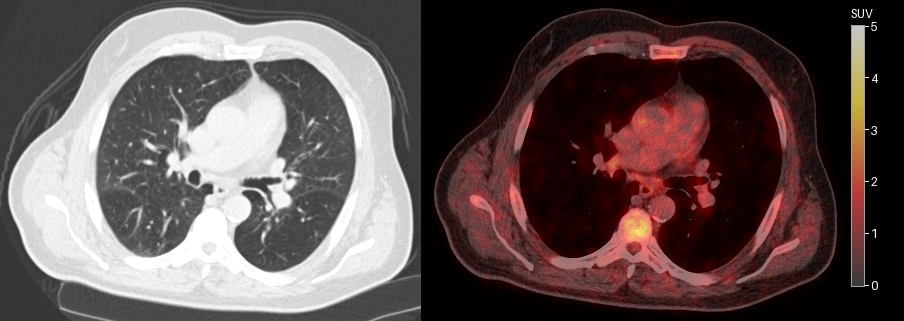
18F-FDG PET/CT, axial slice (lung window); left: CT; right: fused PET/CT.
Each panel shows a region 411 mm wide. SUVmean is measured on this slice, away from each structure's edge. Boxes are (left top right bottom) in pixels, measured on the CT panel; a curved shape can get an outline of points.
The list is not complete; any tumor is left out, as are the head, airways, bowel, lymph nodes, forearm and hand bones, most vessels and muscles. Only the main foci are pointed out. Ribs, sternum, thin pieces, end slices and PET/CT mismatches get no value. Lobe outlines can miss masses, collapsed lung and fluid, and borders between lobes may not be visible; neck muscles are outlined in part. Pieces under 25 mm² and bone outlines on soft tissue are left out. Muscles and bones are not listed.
The slice passes through the chest.
Structures:
Left lower lobe: (234 190 345 271); SUVmean 0.3
Right lower lobe: (98 181 213 255); SUVmean 0.4
Left upper lobe: (254 58 354 195); SUVmean 0.3
Right upper lobe: (97 55 251 192); SUVmean 0.3
Aorta: (207 106 243 137) and (223 195 249 222); SUVmean 1.4
Pulmonary artery: outline 258,98 273,99 280,107 279,120 262,145 229,168 214,169 187,163 190,155 206,152 224,139 242,133 247,126 250,104 and (275 190 289 206); SUVmean 1.3